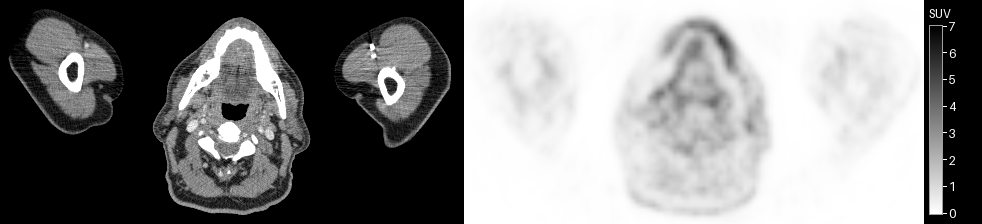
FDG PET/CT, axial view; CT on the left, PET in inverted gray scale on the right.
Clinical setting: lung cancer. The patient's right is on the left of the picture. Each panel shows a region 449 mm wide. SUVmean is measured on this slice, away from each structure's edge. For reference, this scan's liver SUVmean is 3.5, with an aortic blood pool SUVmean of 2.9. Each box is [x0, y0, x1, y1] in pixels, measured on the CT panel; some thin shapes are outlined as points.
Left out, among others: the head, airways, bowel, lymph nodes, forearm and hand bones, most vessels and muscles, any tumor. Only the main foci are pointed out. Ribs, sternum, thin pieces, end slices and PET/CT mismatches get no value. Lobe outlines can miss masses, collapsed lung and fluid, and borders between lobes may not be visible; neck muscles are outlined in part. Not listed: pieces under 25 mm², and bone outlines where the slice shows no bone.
Level of the upper cervical spine.
| Structure | Location | Uptake |
|---|---|---|
| left humerus | [378, 67, 404, 105] | SUVmean 0.4 |
| right humerus | [59, 52, 83, 92] | SUVmean 0.7 |
| cervical vertebra | [219, 122, 239, 141] and [251, 135, 256, 141] and [199, 139, 219, 160] and [232, 144, 255, 163] | - |
A focus of increased uptake lies at the level of the upper neck, over 4 cm in front of the spine, at [255, 37, 261, 47]; peak SUV 5.4 in this picture.